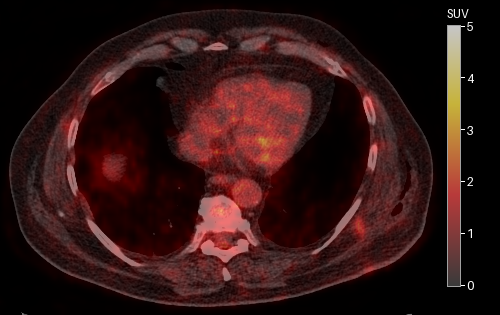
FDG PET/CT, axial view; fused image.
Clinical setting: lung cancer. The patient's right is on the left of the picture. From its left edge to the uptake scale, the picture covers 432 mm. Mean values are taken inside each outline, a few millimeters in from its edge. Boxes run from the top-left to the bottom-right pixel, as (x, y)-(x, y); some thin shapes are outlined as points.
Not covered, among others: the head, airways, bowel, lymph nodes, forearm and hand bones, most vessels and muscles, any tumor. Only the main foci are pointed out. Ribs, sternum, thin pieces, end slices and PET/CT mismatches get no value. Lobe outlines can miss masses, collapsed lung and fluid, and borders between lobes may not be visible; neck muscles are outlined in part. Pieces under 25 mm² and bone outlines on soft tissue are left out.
Chest.
Anatomy and uptake:
- Lower lobe of the left lung: (259, 117)-(368, 246); mean SUV 0.2
- Lower lobe of the right lung: (75, 128)-(203, 255); mean SUV 0.4
- Middle lobe of the right lung: (76, 68)-(172, 144); mean SUV 0.2
- Upper lobe of the left lung: (322, 77)-(365, 126); mean SUV 0.2
- Heart muscle: outline (287, 84) (309, 88) (314, 101) (311, 120) (300, 143) (286, 160) (274, 166) (261, 166) (253, 157) (269, 156) (284, 146) (306, 112) (307, 94) (300, 89) (285, 93) (268, 112) (245, 126) (237, 138) (233, 127) (241, 117); mean SUV 1.4
- Left atrium: (227, 139)-(252, 161)
- Right atrium: (181, 104)-(228, 158); mean SUV 1.2
- Left ventricle: (238, 90)-(308, 156); mean SUV 1.4
- Right ventricle: (213, 76)-(286, 126); mean SUV 1.3
- Aorta: (232, 179)-(261, 207); mean SUV 1.6
- IVC: (181, 147)-(211, 160)
- Left paraspinal muscles: (232, 256)-(283, 280); mean SUV 0.6
- Right paraspinal muscles: (167, 258)-(220, 286); mean SUV 0.6
- Sternum: (207, 43)-(226, 49)
- Vertebrae (parts of three levels): (199, 196)-(244, 232) and (202, 241)-(212, 246) and (201, 244)-(248, 261) and (222, 268)-(229, 280)
- Right ribs: (92, 73)-(114, 93) and (68, 121)-(77, 147) and (68, 167)-(77, 195) and outline (88, 221) (92, 222) (125, 258) (131, 259) (140, 266) (127, 263) (108, 249) (93, 232) and (182, 226)-(204, 253)
- Left ribs: (330, 62)-(346, 76) and (364, 97)-(374, 124) and (369, 145)-(375, 170) and (312, 201)-(358, 253) and (244, 224)-(258, 245)